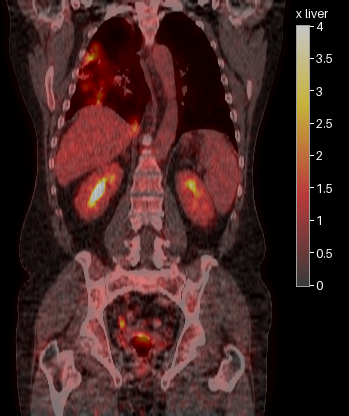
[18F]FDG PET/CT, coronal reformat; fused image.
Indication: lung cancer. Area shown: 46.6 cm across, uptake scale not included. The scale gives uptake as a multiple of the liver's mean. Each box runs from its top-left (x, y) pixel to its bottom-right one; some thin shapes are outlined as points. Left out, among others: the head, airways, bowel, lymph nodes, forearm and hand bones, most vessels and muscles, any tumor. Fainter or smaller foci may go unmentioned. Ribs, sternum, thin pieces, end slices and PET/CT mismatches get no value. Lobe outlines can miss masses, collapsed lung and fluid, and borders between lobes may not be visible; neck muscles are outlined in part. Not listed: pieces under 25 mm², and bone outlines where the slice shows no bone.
The plane lies in the middle of the trunk.
Structures:
- Right adrenal gland: (122, 150) to (129, 159)
- Left kidney: (174, 169) to (213, 224); mean uptake 1.2 times the liver's
- Right kidney: (75, 163) to (122, 221); mean uptake 1.3 times the liver's
- Liver: (55, 106) to (132, 187); mean uptake on this slice 1.0 times the whole liver's mean
- Left lower lobe: (171, 47) to (236, 149); mean uptake 0.2 times the liver's
- Right lower lobe: (66, 50) to (149, 121); mean uptake 0.6 times the liver's outside the foci
- Left upper lobe: (157, 13) to (209, 49); mean uptake 0.2 times the liver's
- Right upper lobe: (81, 19) to (140, 71); mean uptake 0.3 times the liver's
- Spleen: (199, 128) to (236, 215); mean uptake 0.8 times the liver's
- Stomach: (181, 131) to (190, 146)
- Aorta: (152, 44) to (177, 159); mean uptake 0.7 times the liver's
- Left gluteus medius: (207, 266) to (248, 343); mean uptake 0.3 times the liver's
- Right gluteus medius: (36, 263) to (79, 346); mean uptake 0.3 times the liver's
- Left gluteus minimus: (203, 310) to (219, 343)
- Right gluteus minimus: outline (80, 294) (84, 294) (85, 297) (85, 318) (74, 337) (60, 340) (72, 324); mean uptake 0.4 times the liver's
- Left psoas: (164, 191) to (185, 249); mean uptake 0.2 times the liver's
- Left iliacus: (189, 266) to (195, 277)
- Right psoas: (106, 194) to (127, 252); mean uptake 0.3 times the liver's
- Right iliacus: (92, 260) to (102, 277)
- Left ilium, acetabulum and ischium: outline (202, 256) (213, 256) (217, 263) (210, 269) (209, 277) (199, 300) (198, 321) (204, 332) (204, 343) (198, 347) (193, 359) (173, 375) (168, 387) (162, 390) (161, 375) (171, 368) (174, 353) (185, 324) (185, 316) (179, 306) (185, 282) (195, 282) (197, 285) (200, 281) (202, 277); mean uptake 0.7 times the liver's
- Right ilium, acetabulum and ischium: outline (83, 250) (89, 256) (88, 271) (91, 281) (99, 282) (100, 278) (103, 278) (105, 285) (107, 302) (102, 310) (102, 324) (105, 328) (112, 365) (121, 375) (120, 387) (115, 387) (111, 372) (99, 359) (92, 356) (91, 344) (80, 334) (81, 325) (85, 321) (88, 312) (88, 294) (83, 269) (75, 259) (75, 256) (76, 253) (82, 253); mean uptake 0.8 times the liver's
- Sacrum: (105, 266) to (184, 302); mean uptake 0.8 times the liver's
- Left clavicle: (199, 0) to (206, 5)
- Right clavicle: (81, 0) to (91, 5)
- Left femur: (209, 344) to (244, 393) and (197, 344) to (204, 356); mean uptake 0.3 times the liver's
- Right femur: (40, 341) to (80, 415) and (78, 338) to (91, 352); mean uptake 0.5 times the liver's
- Left humerus: (226, 0) to (256, 21); mean uptake 0.2 times the liver's
- Right humerus: (33, 0) to (64, 24); mean uptake 0.3 times the liver's
- Left scapula: (229, 16) to (241, 27) and (212, 0) to (218, 8) and (247, 81) to (250, 96)
- Right scapula: (45, 66) to (54, 108) and (51, 19) to (63, 30) and (71, 0) to (79, 8)
- Vertebrae (parts of 11 levels): (135, 0) to (159, 15) and (139, 16) to (158, 30) and (143, 31) to (155, 43) and (145, 138) to (149, 140) and (144, 141) to (149, 143) and (143, 150) to (149, 155) and (136, 156) to (159, 171) and (131, 175) to (162, 193) and (129, 197) to (162, 215) and (130, 216) to (161, 230) and (125, 238) to (138, 249) and (154, 238) to (168, 249) and (114, 250) to (138, 262) and (153, 250) to (179, 265); mean uptake 0.9 times the liver's
- Right ribs: (106, 3) to (131, 18) and (88, 28) to (96, 37) and (80, 50) to (83, 58) and (73, 69) to (77, 77) and (69, 84) to (74, 93) and (63, 103) to (69, 108) and (58, 119) to (63, 127) and (51, 138) to (55, 146) and (49, 160) to (53, 168) and (52, 188) to (55, 193) and (56, 210) to (61, 215)
- Left ribs: (163, 0) to (181, 12) and (159, 13) to (162, 18) and (196, 22) to (203, 30) and (210, 41) to (215, 49) and (218, 59) to (223, 68) and (221, 75) to (227, 83) and (225, 94) to (231, 102) and (230, 113) to (236, 121) and (235, 131) to (239, 143) and (239, 156) to (242, 168) and (237, 185) to (241, 196) and (231, 210) to (235, 218)
On PET there is increased uptake at (185, 181) to (198, 196), in or next to the left kidney (peak uptake 3.6 times the liver's mean). Increased uptake in or close to the right kidney lies at (88, 178) to (107, 205) and (109, 175) to (113, 180); brightest of these: peak above 4 times the liver's mean, the top of the scale.
Focal uptake in the right lung field, in or next to the right upper lobe, at (84, 44) to (99, 65): peak uptake 2.7 times the liver's mean. Focal uptake in the chest, right of the midline, next to the right lower lobe and the liver, at (97, 100) to (99, 102): peak uptake 2.2 times the liver's mean. There is a focus of increased uptake at the edge of the right lower lobe (peak uptake 2.0 times the liver's mean), at (95, 91) to (103, 99). Focal uptake at the edge of the right lower lobe, at (82, 84) to (91, 90): peak uptake 1.7 times the liver's mean. There is a focus of increased uptake in the right lower lobe (peak uptake 1.5 times the liver's mean), at (100, 81) to (103, 83). A focus of increased uptake lies in the right lower lobe, at (100, 63) to (102, 65); peak uptake 1.4 times the liver's mean.
Further areas of uptake in the abdomen or pelvis: (139, 335) to (147, 340); peak uptake 2.4 times the liver's mean.